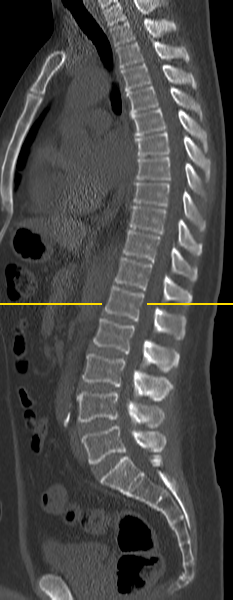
Sagittal CT along the spine; the yellow line, broken over the vertebra, marks the level of the next picture.
The line runs through the body of L1.
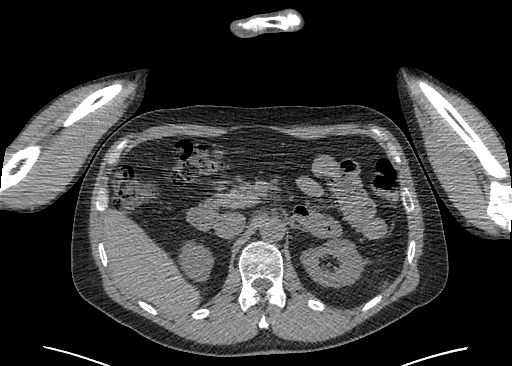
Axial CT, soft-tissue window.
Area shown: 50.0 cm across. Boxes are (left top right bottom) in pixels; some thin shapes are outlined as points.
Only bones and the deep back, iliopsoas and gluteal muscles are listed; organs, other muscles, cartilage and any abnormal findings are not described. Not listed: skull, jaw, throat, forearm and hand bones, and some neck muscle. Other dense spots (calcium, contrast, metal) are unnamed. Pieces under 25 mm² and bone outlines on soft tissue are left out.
[{"structure": "part of T12", "location": "(260 316 267 327) and (268 296 277 304) and (251 297 259 304)"}, {"structure": "L1", "location": "(240 242 285 310)"}, {"structure": "left rib 9", "location": "(403 191 413 210)"}, {"structure": "left rib 10", "location": "(408 242 414 262)"}, {"structure": "left rib 11", "location": "(361 297 379 310)"}, {"structure": "left rib 12", "location": "(308 300 322 309)"}, {"structure": "right rib 10", "location": "(100 245 106 265)"}, {"structure": "right rib 11", "location": "(140 302 156 313)"}, {"structure": "right rib 12", "location": "(194 309 208 318)"}, {"structure": "left humerus", "location": "(492 215 506 226)"}, {"structure": "left paraspinal muscles", "location": "(272 300 348 338)"}, {"structure": "right paraspinal muscles", "location": "(183 305 256 341)"}, {"structure": "left psoas muscle", "location": "(289 269 293 278)"}, {"structure": "right psoas muscle", "location": "(228 269 237 288)"}]